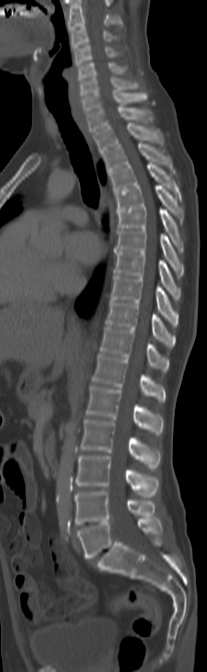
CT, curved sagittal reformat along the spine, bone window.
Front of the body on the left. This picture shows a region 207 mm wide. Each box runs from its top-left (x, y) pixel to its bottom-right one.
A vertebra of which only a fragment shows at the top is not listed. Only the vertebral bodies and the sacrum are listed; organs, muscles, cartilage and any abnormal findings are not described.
[{"structure": "C2", "location": "(68, 0) to (83, 29) (only partly shown)"}, {"structure": "C3", "location": "(71, 29) to (88, 45)"}, {"structure": "C4", "location": "(74, 48) to (90, 62)"}, {"structure": "C5", "location": "(78, 65) to (94, 77)"}, {"structure": "C6", "location": "(80, 80) to (97, 92)"}, {"structure": "C7", "location": "(83, 96) to (99, 109)"}, {"structure": "T1", "location": "(88, 112) to (106, 128)"}, {"structure": "T2", "location": "(95, 129) to (116, 149)"}, {"structure": "T3", "location": "(103, 149) to (126, 168)"}, {"structure": "T4", "location": "(110, 168) to (135, 189)"}, {"structure": "T5", "location": "(116, 189) to (142, 211)"}, {"structure": "T6", "location": "(119, 209) to (145, 227)"}, {"structure": "T7", "location": "(117, 231) to (145, 251)"}, {"structure": "T8", "location": "(116, 255) to (144, 275)"}, {"structure": "T9", "location": "(111, 279) to (142, 300)"}, {"structure": "T10", "location": "(108, 303) to (138, 326)"}, {"structure": "T11", "location": "(103, 329) to (133, 355)"}, {"structure": "T12", "location": "(95, 357) to (127, 386)"}, {"structure": "L1", "location": "(88, 389) to (119, 416)"}, {"structure": "L2", "location": "(81, 420) to (113, 449)"}, {"structure": "L3", "location": "(76, 456) to (110, 485)"}, {"structure": "L4", "location": "(75, 492) to (107, 522)"}, {"structure": "L5", "location": "(79, 523) to (110, 557)"}, {"structure": "sacrum and coccyx", "location": "(97, 540) to (185, 662)"}]